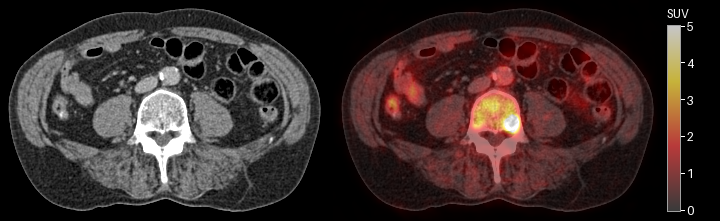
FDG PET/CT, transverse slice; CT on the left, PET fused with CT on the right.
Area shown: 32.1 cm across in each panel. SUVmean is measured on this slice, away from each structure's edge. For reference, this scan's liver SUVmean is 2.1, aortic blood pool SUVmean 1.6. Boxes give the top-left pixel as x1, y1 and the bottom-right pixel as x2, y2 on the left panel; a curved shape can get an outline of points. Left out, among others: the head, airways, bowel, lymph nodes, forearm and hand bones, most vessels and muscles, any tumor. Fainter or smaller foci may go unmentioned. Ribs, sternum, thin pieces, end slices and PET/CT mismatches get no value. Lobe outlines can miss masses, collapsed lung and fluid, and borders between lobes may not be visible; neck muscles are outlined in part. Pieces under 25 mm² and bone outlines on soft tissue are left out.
Abdominal level.
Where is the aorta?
At x1=163 y1=67 x2=179 y2=83.
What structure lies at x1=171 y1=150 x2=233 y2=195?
Left deep back muscles, SUVmean about 0.6.
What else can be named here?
Left psoas: x1=192 y1=93 x2=230 y2=137; SUVmean about 0.7
Right psoas: x1=95 y1=96 x2=131 y2=135; SUVmean about 0.8
Vertebra: x1=129 y1=91 x2=194 y2=182; SUVmean about 2.7 outside the focus
Right deep back muscles: x1=91 y1=150 x2=158 y2=195; SUVmean about 0.7
Inferior vena cava: x1=135 y1=76 x2=156 y2=92; SUVmean about 1.0, below the liver
A focus of increased uptake lies in the spine, at x1=170 y1=114 x2=185 y2=132; peak over SUV 5, where the scale ends.